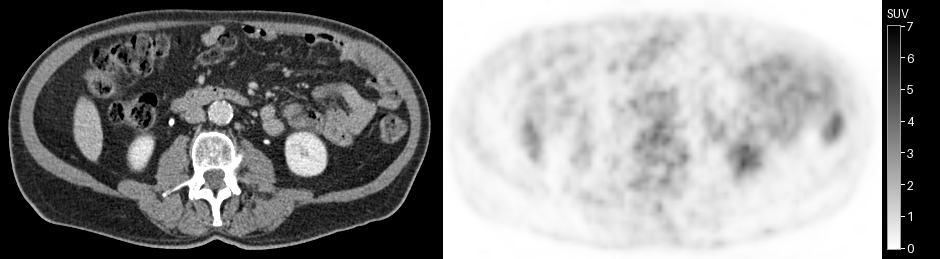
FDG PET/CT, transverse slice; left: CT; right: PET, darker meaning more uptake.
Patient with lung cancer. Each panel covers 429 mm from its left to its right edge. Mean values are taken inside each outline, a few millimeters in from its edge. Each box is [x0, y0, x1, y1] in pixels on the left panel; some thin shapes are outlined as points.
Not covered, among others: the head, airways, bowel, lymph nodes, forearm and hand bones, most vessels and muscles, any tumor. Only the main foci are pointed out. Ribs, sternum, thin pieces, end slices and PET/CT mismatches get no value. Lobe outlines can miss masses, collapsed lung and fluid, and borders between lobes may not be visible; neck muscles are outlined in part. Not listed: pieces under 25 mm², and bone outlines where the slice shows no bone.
Abdomen.
[{"structure": "left kidney", "location": "[285, 132, 326, 175]", "uptake": "SUVmean 2.8"}, {"structure": "right kidney", "location": "[128, 135, 154, 169]"}, {"structure": "liver", "location": "[73, 98, 103, 160]", "uptake": "SUVmean 2.0"}, {"structure": "aorta", "location": "[209, 101, 232, 124]", "uptake": "SUVmean 2.2"}, {"structure": "inferior vena cava", "location": "[184, 107, 204, 123]", "uptake": "SUVmean 1.6"}, {"structure": "left deep back muscles", "location": "[224, 195, 288, 234]", "uptake": "SUVmean 0.7"}, {"structure": "right deep back muscles", "location": "[145, 195, 209, 232]", "uptake": "SUVmean 0.8"}, {"structure": "left psoas", "location": "[244, 142, 274, 186]", "uptake": "SUVmean 0.6"}, {"structure": "right psoas", "location": "[156, 136, 186, 186]", "uptake": "SUVmean 0.9"}, {"structure": "vertebrae (parts of two levels)", "location": "outline 212,132 226,136 231,141 234,158 239,157 232,171 240,192 235,194 225,183 225,172 221,167 209,167 201,173 203,183 195,193 197,197 189,197 188,184 162,195 192,178 195,174 193,144 201,133 and outline 201,188 208,188 213,199 217,199 219,192 224,188 228,188 231,193 228,197 222,198 218,204 220,224 213,224 213,207 210,201 198,197", "uptake": "SUVmean 2.4"}]
On PET there is increased uptake at [299, 159, 302, 166], in or next to the left kidney (peak SUV 4.8 in this picture).